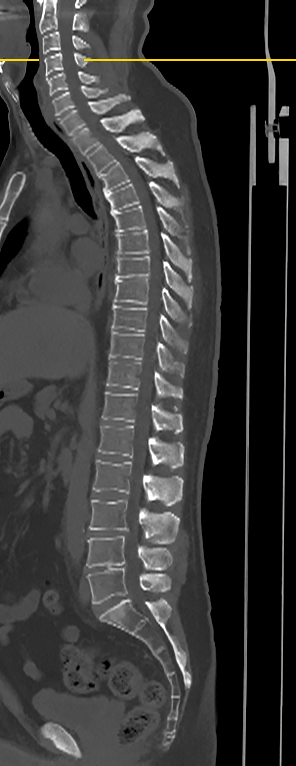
Sagittal CT along the spine; the yellow line, broken over the vertebra, marks the level of the next picture.
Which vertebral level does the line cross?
The line crosses the C4 vertebral body.
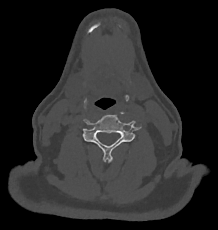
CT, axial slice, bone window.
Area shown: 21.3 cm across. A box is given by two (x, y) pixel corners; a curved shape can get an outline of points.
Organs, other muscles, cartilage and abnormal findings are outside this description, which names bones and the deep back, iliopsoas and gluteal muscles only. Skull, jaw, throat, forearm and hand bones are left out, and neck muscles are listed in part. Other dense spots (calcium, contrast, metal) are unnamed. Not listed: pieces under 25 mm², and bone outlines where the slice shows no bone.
The C4 vertebra is at (82, 113)-(141, 163).